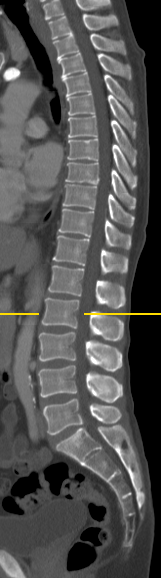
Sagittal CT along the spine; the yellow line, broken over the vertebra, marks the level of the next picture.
The slice is at L2.
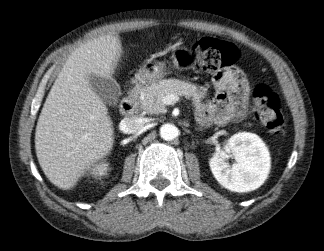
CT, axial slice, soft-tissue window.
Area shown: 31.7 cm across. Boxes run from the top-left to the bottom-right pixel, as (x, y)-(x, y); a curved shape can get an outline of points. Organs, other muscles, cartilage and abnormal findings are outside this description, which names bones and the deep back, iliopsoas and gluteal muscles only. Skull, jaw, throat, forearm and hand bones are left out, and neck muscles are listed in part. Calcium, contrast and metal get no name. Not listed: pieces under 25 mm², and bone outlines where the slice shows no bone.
On this slice:
- L2 vertebra: outline (152, 144) (163, 144) (176, 151) (180, 178) (200, 195) (164, 192) (160, 204) (151, 190) (145, 197) (133, 192) (118, 195) (137, 183) (141, 156)
- Left 11th rib: (289, 151)-(296, 167)
- Left 12th rib: (241, 199)-(253, 204)
- Right 10th rib: (30, 102)-(36, 113)
- Right 11th rib: (30, 162)-(40, 180)
- Right 12th rib: (77, 204)-(90, 207)
- Left deep back muscles: (166, 196)-(231, 230)
- Right deep back muscles: (91, 198)-(156, 230)
- Left psoas: (184, 153)-(199, 180)
- Right psoas: (123, 154)-(133, 180)